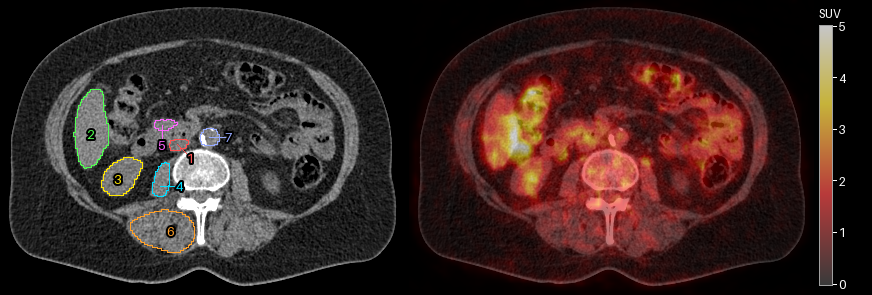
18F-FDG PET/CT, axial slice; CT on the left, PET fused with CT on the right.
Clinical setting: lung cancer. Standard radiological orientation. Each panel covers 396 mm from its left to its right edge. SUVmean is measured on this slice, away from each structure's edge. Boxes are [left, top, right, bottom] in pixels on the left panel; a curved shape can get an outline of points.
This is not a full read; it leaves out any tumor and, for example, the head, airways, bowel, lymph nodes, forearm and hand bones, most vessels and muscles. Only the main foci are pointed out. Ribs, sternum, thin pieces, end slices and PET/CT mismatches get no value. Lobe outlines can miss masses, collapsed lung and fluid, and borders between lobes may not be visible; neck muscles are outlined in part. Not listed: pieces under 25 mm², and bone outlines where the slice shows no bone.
Abdomen.
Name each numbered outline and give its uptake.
1: inferior vena cava
2: liver, SUVmean 2.2 away from the focus
3: right kidney, SUVmean 2.5
4: right psoas, SUVmean 1.2
5: pancreas
6: right deep back muscles, SUVmean 1.0
7: aorta, SUVmean 2.1
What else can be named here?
Left kidney: [263, 172, 279, 190]
Left deep back muscles: [207, 208, 271, 255]; SUVmean 1.0
Left psoas: [232, 163, 248, 199]; SUVmean 1.6
Vertebra: [174, 149, 229, 190] and outline 183,199 194,200 200,205 207,200 217,200 216,208 207,210 203,219 202,244 197,239 197,214 193,208 180,205; SUVmean 2.0
A focus of increased uptake lies over the liver, at [100, 124, 119, 154]; peak above SUV 5, the top of the scale.
There is increased uptake outside the named organs at [118, 90, 128, 97] (peak above SUV 5, the top of the scale).